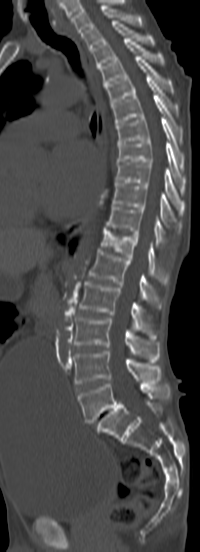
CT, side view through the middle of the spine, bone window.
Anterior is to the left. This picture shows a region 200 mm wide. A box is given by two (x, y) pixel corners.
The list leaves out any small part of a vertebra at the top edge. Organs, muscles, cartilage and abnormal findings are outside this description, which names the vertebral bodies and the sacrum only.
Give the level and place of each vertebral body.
The vertebral bodies shown are:
- C7: (63, 0)-(80, 13) (cut by the top edge)
- T1: (73, 13)-(89, 29)
- T2: (83, 28)-(100, 44)
- T3: (93, 45)-(112, 62)
- T4: (101, 61)-(123, 80)
- T5: (106, 79)-(134, 101)
- T6: (113, 99)-(141, 122)
- T7: (118, 120)-(148, 142)
- T8: (118, 144)-(152, 161)
- T9: (118, 165)-(150, 183)
- T10: (113, 186)-(145, 206)
- T11: (109, 207)-(141, 230)
- T12: (103, 233)-(136, 255)
- L1: (91, 253)-(127, 281)
- L2: (81, 285)-(119, 311)
- L3: (74, 318)-(109, 344)
- L4: (74, 352)-(109, 382)
- L5: (79, 386)-(112, 422)
- Sacrum and coccyx: (98, 402)-(184, 542)